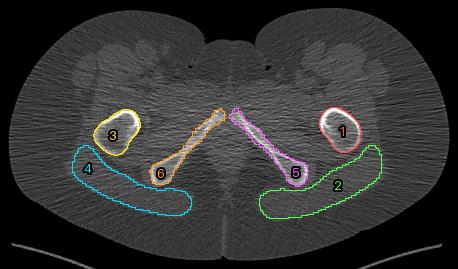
Axial CT, bone window.
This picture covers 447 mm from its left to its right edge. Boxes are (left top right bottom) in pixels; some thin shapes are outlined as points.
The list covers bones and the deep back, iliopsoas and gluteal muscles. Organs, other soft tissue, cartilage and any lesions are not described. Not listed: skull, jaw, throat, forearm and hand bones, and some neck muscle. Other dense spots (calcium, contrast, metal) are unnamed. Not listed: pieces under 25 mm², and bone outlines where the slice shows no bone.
The slice passes through the pelvis.
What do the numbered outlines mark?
1: left femur
2: left gluteus maximus
3: right femur
4: right gluteus maximus
5: left ischium and pubic bone
6: right ischium and pubic bone
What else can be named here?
Left iliopsoas: (316 98 324 109)
Right iliopsoas: (132 99 139 106)